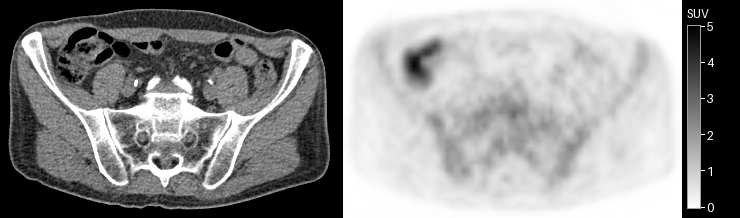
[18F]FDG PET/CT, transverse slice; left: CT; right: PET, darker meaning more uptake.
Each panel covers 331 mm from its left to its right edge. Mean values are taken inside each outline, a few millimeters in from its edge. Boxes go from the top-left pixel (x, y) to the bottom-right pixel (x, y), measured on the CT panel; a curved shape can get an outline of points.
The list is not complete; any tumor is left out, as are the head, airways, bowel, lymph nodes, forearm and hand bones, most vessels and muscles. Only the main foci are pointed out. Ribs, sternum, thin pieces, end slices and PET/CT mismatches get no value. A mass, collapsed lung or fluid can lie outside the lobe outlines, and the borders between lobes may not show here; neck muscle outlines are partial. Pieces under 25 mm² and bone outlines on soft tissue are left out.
Pelvic level.
[{"structure": "right iliac artery", "location": "(127, 74) to (134, 83)"}, {"structure": "left iliac vein", "location": "(204, 85) to (215, 99)"}, {"structure": "right iliac vein", "location": "(121, 80) to (134, 96)"}, {"structure": "left deep back muscles", "location": "(172, 174) to (198, 195)", "uptake": "SUVmean 0.7"}, {"structure": "right deep back muscles", "location": "(130, 171) to (158, 193)", "uptake": "SUVmean 0.8"}, {"structure": "left gluteus maximus", "location": "(223, 140) to (297, 193)", "uptake": "SUVmean 0.6"}, {"structure": "right gluteus maximus", "location": "(35, 130) to (103, 187)", "uptake": "SUVmean 0.5"}, {"structure": "left gluteus medius", "location": "outline (309, 71) (315, 74) (315, 89) (302, 118) (282, 135) (241, 158) (249, 134) (292, 98)", "uptake": "SUVmean 0.6"}, {"structure": "right gluteus medius", "location": "outline (22, 65) (37, 76) (61, 109) (83, 130) (89, 140) (88, 150) (76, 149) (36, 116) (22, 84)", "uptake": "SUVmean 0.6"}, {"structure": "left iliopsoas", "location": "(215, 67) to (286, 112)", "uptake": "SUVmean 0.8"}, {"structure": "right iliopsoas", "location": "(53, 65) to (125, 107)", "uptake": "SUVmean 0.8"}, {"structure": "left ilium", "location": "outline (293, 39) (302, 40) (311, 48) (299, 78) (279, 103) (249, 128) (238, 148) (231, 172) (222, 183) (209, 189) (203, 182) (219, 140) (232, 124) (233, 113) (239, 116) (257, 113) (278, 95) (289, 70)", "uptake": "SUVmean 1.6"}, {"structure": "right ilium", "location": "outline (35, 31) (40, 33) (46, 66) (58, 89) (84, 110) (102, 108) (103, 121) (123, 165) (125, 183) (112, 183) (99, 170) (92, 142) (81, 119) (39, 75) (22, 46) (22, 39)", "uptake": "SUVmean 1.6"}, {"structure": "sacrum", "location": "(104, 93) to (231, 186)", "uptake": "SUVmean 1.7"}]
There is increased uptake outside the named organs at (67, 56) to (76, 72) (peak SUV 4.8 in this picture).